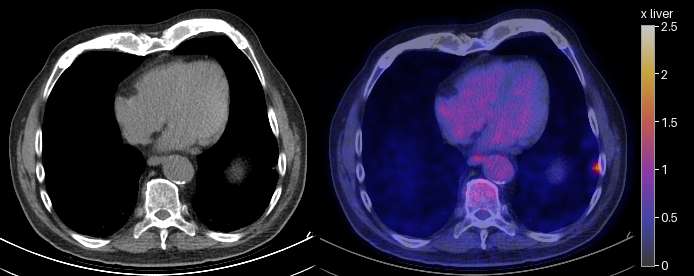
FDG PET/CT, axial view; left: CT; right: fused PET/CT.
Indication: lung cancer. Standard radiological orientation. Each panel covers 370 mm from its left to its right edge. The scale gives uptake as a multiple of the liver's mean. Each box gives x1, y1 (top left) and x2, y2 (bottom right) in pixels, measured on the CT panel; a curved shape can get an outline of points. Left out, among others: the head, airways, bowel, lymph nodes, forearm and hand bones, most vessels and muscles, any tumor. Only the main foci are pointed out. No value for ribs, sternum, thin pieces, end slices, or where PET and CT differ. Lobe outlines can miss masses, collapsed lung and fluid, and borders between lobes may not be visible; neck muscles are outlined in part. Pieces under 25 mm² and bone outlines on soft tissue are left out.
The slice passes through the chest.
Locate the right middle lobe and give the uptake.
At x1=42 y1=52 x2=143 y2=137; mean uptake 0.2 times the liver's.
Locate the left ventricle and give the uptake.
At x1=169 y1=66 x2=223 y2=141; mean uptake 0.7 times the liver's.
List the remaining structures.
Left upper lobe: outline 210,37 228,38 249,60 262,88 268,122 246,121 224,135 233,95 232,78 226,64 216,54 204,51 179,53 177,50 187,41; mean uptake 0.1 times the liver's
Sternum: x1=139 y1=35 x2=176 y2=54
Spleen: x1=233 y1=166 x2=240 y2=173
Aorta: x1=163 y1=155 x2=194 y2=182; mean uptake 0.8 times the liver's
Left deep back muscles: x1=168 y1=231 x2=208 y2=250; mean uptake 0.4 times the liver's
Right ventricle: x1=134 y1=60 x2=199 y2=117; mean uptake 0.7 times the liver's
Right deep back muscles: x1=120 y1=231 x2=158 y2=250; mean uptake 0.4 times the liver's
Left ribs: outline 247,46 250,48 260,69 264,80 264,86 251,61 243,52 and x1=269 y1=112 x2=278 y2=135 and x1=278 y1=155 x2=285 y2=175 and x1=267 y1=188 x2=280 y2=214 and x1=207 y1=233 x2=239 y2=241
Myocardium: outline 211,60 221,63 229,76 230,108 222,132 208,144 197,145 193,142 215,126 223,106 224,84 216,67 205,66 196,74 185,101 168,123 164,114 190,71 200,62; mean uptake 0.5 times the liver's
Right ribs: outline 62,57 69,64 58,76 48,95 44,97 47,84 and x1=36 y1=131 x2=41 y2=154 and x1=36 y1=166 x2=43 y2=181 and x1=41 y1=192 x2=50 y2=211 and x1=73 y1=235 x2=109 y2=246
Right lower lobe: x1=42 y1=127 x2=144 y2=236; mean uptake 0.3 times the liver's
Right atrium: x1=114 y1=95 x2=162 y2=143; mean uptake 0.8 times the liver's
Left atrium: x1=156 y1=126 x2=192 y2=151; mean uptake 0.8 times the liver's
Vertebrae (parts of two levels): x1=134 y1=179 x2=194 y2=237 and x1=160 y1=230 x2=167 y2=247; mean uptake 0.8 times the liver's
Left lower lobe: x1=192 y1=122 x2=277 y2=231; mean uptake 0.3 times the liver's